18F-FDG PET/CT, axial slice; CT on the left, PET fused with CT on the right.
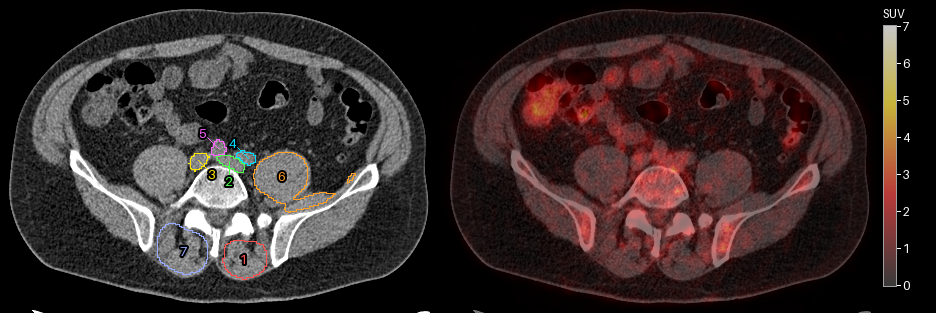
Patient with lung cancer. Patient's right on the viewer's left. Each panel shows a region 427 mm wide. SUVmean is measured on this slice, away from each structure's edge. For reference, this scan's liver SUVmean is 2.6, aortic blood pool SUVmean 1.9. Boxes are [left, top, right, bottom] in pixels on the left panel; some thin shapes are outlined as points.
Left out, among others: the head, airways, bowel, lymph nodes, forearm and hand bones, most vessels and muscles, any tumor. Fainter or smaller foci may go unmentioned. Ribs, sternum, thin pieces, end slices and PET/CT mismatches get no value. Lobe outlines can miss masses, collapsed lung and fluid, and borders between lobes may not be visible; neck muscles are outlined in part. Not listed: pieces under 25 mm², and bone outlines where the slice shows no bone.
The slice passes through the pelvis.
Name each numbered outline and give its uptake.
1: left paraspinal muscles, mean SUV 0.7
2: left iliac vein, mean SUV 1.9, below the liver
3: right common iliac vein, mean SUV 1.9, below the liver
4: left iliac artery
5: right iliac artery
6: left iliopsoas muscle, mean SUV 0.7
7: right paraspinal muscles, mean SUV 0.8
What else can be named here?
Left gluteus medius: [293, 192, 369, 254]; mean SUV 0.6
Right gluteus medius: outline 76,178 126,212 133,227 132,242 123,240 83,203 74,186; mean SUV 0.6
Right psoas muscle: [136, 146, 186, 197]; mean SUV 0.7
Right iliacus muscle: outline 102,179 111,184 132,187 141,193 144,200 140,202 117,194 108,188
Left iliac bone: outline 368,164 375,164 378,172 375,186 305,218 293,232 286,259 274,266 270,247 274,226 280,216 326,206 338,198; mean SUV 1.7
Right iliac bone: outline 73,149 78,150 103,186 152,212 152,246 147,251 140,248 130,213 71,168 70,152; mean SUV 1.6
Sacrum: [257, 213, 270, 228] and [239, 215, 249, 225]
Vertebra: [174, 166, 246, 208] and [188, 213, 210, 232] and [227, 219, 247, 234] and [211, 229, 218, 255]; mean SUV 1.8